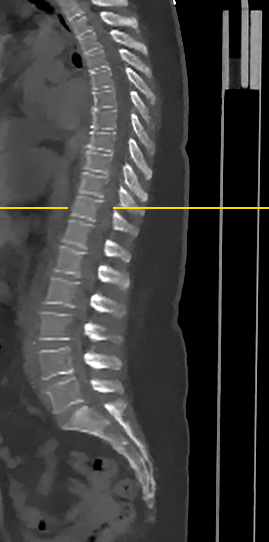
Sagittal CT along the spine; the yellow line, broken over the vertebra, marks the level of the next picture.
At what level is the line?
The line crosses the T11 vertebral body.
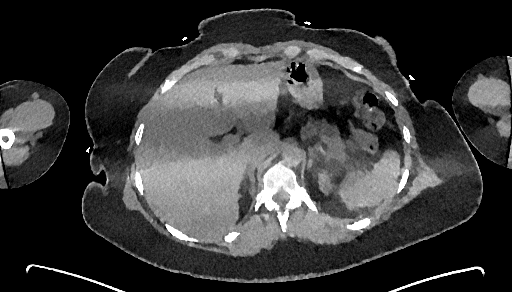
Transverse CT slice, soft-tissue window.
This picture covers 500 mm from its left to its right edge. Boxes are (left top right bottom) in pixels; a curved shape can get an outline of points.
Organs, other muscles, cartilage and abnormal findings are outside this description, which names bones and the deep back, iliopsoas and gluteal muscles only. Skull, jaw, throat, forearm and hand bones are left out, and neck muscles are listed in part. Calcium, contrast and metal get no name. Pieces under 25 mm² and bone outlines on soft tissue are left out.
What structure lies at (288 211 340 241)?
Left deep back muscles.
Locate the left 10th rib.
At (348 219 368 229).
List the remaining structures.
Right 10th rib: (225 232 238 241)
Right 11th rib: (255 196 262 208)
Left 7th rib: (386 91 397 106)
Right humerus: (0 129 14 149)
Right 8th rib: (135 173 142 193)
Part of T10: (281 216 286 234)
Left 11th rib: (300 189 315 209)
Left 8th rib: (403 127 410 143)
Right deep back muscles: (232 216 279 252)
T11 vertebra: (262 164 303 209)
Left 9th rib: (398 170 408 192)
Left 6th rib: (354 65 360 72)
Right 6th rib: (161 80 174 92)
Right 9th rib: (166 225 197 241)
Right 7th rib: (135 124 143 144)